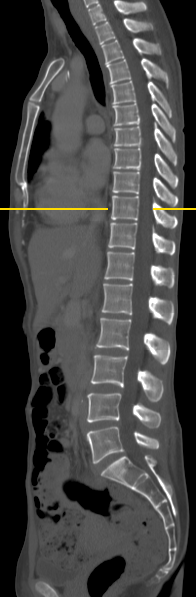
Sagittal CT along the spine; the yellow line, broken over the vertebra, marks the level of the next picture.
The line runs through the body of T10.
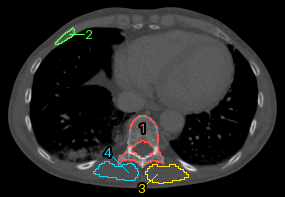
CT, axial slice, bone window.
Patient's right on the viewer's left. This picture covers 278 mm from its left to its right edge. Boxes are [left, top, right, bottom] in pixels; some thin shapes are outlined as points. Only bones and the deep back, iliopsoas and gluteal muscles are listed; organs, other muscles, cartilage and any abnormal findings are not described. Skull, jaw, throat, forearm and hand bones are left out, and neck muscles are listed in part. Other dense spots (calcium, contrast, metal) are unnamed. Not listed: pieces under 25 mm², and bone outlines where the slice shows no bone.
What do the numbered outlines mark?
1: T10 vertebra
2: right 5th rib
3: left deep back muscles
4: right deep back muscles
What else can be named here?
Left 5th rib: [215, 29, 229, 40]
Left 6th rib: [250, 62, 258, 74]
Left 7th rib: [258, 93, 262, 105]
Left 8th rib: [249, 120, 255, 133]
Left 9th rib: [223, 153, 240, 167]
Left 10th rib: [181, 161, 195, 170]
Right 6th rib: [31, 58, 41, 72]
Right 7th rib: [25, 89, 32, 102]
Right 8th rib: [25, 116, 31, 131]
Right 9th rib: [38, 147, 51, 161]
Right 10th rib: [77, 161, 94, 169]